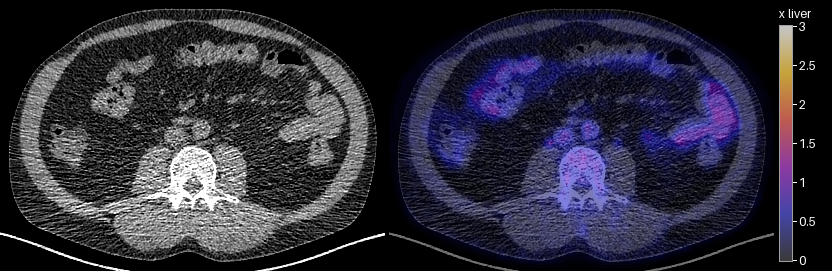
PET/CT with FDG, axial view; left: CT; right: fused PET/CT.
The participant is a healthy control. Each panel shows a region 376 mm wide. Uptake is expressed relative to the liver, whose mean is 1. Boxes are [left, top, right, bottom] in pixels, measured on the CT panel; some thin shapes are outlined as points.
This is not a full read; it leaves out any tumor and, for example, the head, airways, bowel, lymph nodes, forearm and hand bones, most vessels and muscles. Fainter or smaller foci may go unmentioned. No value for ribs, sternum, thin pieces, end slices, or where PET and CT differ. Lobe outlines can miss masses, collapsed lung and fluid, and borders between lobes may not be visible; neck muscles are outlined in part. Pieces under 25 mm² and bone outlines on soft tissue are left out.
Abdomen.
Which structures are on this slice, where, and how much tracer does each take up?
| Structure | Location | Uptake |
|---|---|---|
| aorta | [192, 121, 209, 138] | mean uptake 0.7 times the liver's |
| inferior vena cava | [164, 127, 185, 144] | mean uptake 0.7 times the liver's |
| left deep back muscles | [197, 203, 267, 248] | mean uptake 0.2 times the liver's |
| right deep back muscles | [118, 202, 188, 247] | mean uptake 0.2 times the liver's |
| left psoas | [215, 145, 245, 193] | mean uptake 0.2 times the liver's |
| right psoas | [135, 146, 170, 190] | mean uptake 0.2 times the liver's |
| vertebra | [148, 146, 237, 208] | mean uptake 0.7 times the liver's |